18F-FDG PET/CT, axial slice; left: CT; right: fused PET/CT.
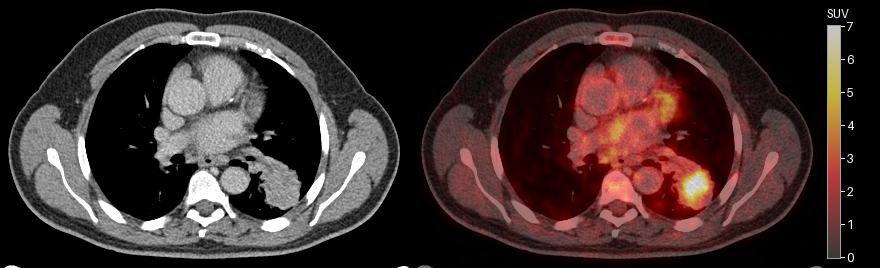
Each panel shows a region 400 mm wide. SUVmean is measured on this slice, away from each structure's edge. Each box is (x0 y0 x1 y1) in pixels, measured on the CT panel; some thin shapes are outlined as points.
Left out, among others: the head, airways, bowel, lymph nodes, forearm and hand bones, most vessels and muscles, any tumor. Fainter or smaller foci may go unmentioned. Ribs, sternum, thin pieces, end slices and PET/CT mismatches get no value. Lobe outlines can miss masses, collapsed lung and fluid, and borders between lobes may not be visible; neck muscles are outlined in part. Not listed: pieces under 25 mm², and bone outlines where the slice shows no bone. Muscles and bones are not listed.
The slice passes through the chest.
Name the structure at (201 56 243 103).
Pulmonary trunk, mean SUV 1.4.
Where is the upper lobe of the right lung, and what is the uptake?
At (87 45 190 197); mean SUV 0.6.
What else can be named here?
Upper lobe of the left lung: (244 51 320 169); mean SUV 0.7
Aorta: (168 79 204 113) and (221 167 249 193); mean SUV 1.7
Lower lobe of the left lung: outline 259,171 258,178 262,181 258,182 257,189 259,192 260,187 263,189 263,201 270,208 285,210 290,207 281,215 257,218 231,203 230,196 243,193 250,184 251,174 and (296 165 317 198)
Heart muscle: (248 94 258 106); SUV up to 4.6 here
Lower lobe of the right lung: (108 164 196 220); mean SUV 0.9
Pulmonary artery: (159 133 186 155); mean SUV 2.3
Left atrium: (197 118 238 149); mean SUV 2.4
Focal uptake in the chest, left of the midline, next to the lower lobe of the left lung and the upper lobe of the left lung, at (268 169 296 206): peak above the display maximum of SUV 7.